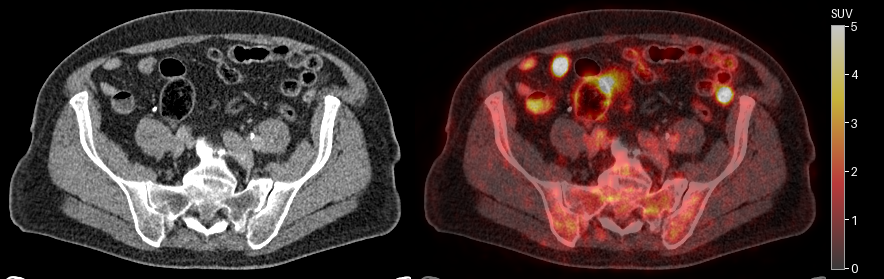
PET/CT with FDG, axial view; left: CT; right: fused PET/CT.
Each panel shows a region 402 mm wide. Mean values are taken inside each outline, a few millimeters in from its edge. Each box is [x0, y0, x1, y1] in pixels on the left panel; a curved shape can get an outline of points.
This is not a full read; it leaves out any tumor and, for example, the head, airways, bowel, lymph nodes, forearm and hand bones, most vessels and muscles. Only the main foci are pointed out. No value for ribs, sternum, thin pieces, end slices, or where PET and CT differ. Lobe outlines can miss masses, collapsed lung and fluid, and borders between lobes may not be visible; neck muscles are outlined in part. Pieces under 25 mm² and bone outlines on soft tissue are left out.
The slice passes through the pelvis.
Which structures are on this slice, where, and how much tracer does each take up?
| Structure | Location | Uptake |
|---|---|---|
| left iliac artery | [248, 134, 261, 149] | - |
| right iliac artery | [176, 125, 189, 136] | - |
| left iliac vein | [224, 131, 253, 166] | SUVmean 1.5 |
| right iliac vein | [171, 137, 187, 155] | - |
| left deep back muscles | [213, 233, 243, 250] | SUVmean 0.7 |
| right deep back muscles | [170, 228, 201, 249] | SUVmean 1.0 |
| left gluteus maximus | outline 348,201 355,207 343,217 277,246 280,233 291,225 | SUVmean 0.6 |
| right gluteus maximus | outline 62,199 72,199 118,219 135,233 136,244 125,243 98,227 71,217 60,209 | SUVmean 0.5 |
| left gluteus medius | outline 348,122 355,122 363,137 366,180 356,189 300,217 287,220 297,196 341,153 | SUVmean 0.6 |
| right gluteus medius | [48, 133, 129, 217] | SUVmean 0.6 |
| left gluteus minimus | [330, 111, 346, 163] | - |
| right gluteus minimus | outline 70,114 75,119 79,144 87,160 74,149 71,141 67,121 | - |
| left iliacus | outline 321,102 324,124 318,153 309,166 295,176 277,176 273,165 286,161 297,144 308,135 314,108 | SUVmean 0.6 |
| left psoas | [259, 119, 289, 152] | SUVmean 0.7 |
| right iliacus | outline 94,116 98,117 102,132 131,161 149,168 149,175 130,178 103,160 94,144 | SUVmean 0.5 |
| right psoas | [136, 119, 172, 155] | SUVmean 0.7 |
| left ilium | outline 328,94 338,99 329,155 323,166 296,190 275,235 263,246 253,249 248,244 248,225 267,206 274,184 295,181 313,164 321,149 325,97 | SUVmean 1.6 |
| right ilium | outline 82,91 87,93 93,144 98,155 128,181 146,182 147,204 160,219 163,218 164,238 158,246 140,237 127,194 83,149 77,114 70,103 71,97 | SUVmean 1.7 |
| sacrum | outline 202,144 212,148 213,158 219,157 232,174 236,182 234,193 246,190 251,181 266,179 270,184 261,207 255,212 252,209 247,211 243,232 234,229 228,208 224,206 214,212 207,206 199,209 196,204 190,204 173,219 172,226 162,215 168,213 164,210 166,207 151,206 148,182 181,187 185,177 204,173 199,169 202,163 199,147 and [185, 218, 227, 235] | SUVmean 1.8 |
| vertebra | [188, 170, 201, 176] | - |
There is also increased uptake at [138, 57, 152, 75], [182, 76, 199, 93] and [302, 87, 316, 102] (brightest of these: peak above SUV 5, the top of the scale), outside the named organs.